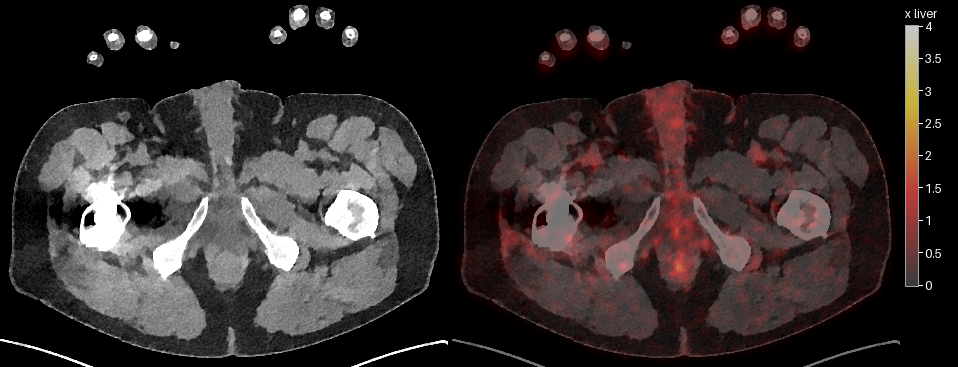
[18F]FDG PET/CT, axial slice; left: CT; right: fused PET/CT.
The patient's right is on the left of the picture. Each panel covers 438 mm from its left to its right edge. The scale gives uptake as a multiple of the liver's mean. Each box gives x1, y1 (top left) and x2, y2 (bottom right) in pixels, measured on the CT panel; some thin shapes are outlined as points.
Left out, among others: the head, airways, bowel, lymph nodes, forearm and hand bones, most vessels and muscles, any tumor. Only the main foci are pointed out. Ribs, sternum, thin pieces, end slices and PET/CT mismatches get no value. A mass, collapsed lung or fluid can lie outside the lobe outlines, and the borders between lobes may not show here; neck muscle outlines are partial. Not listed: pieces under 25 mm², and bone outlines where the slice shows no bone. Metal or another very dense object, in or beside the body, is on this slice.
The slice passes through the pelvis.
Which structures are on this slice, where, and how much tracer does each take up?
Structures:
Left gluteus maximus: x1=261 y1=244 x2=395 y2=330; mean uptake 0.2 times the liver's
Right gluteus maximus: x1=61 y1=256 x2=201 y2=335; mean uptake 0.2 times the liver's
Left iliopsoas: x1=322 y1=171 x2=343 y2=189; mean uptake 0.3 times the liver's
Left inferior pubic (ischiopubic) ramus and ischium: outline 242,198 249,201 268,231 276,236 286,236 297,244 297,257 289,269 271,263 264,245 242,212; mean uptake 0.3 times the liver's
Right inferior pubic (ischiopubic) ramus and ischium: outline 204,198 207,198 206,213 184,247 180,266 166,278 162,277 155,267 153,253 187,229; mean uptake 0.4 times the liver's
Left femur: x1=325 y1=189 x2=379 y2=240; mean uptake 0.3 times the liver's
Right femur: x1=79 y1=190 x2=130 y2=251; mean uptake 0.2 times the liver's